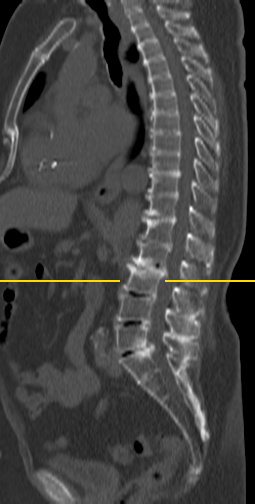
Sagittal CT along the spine; the yellow line, broken over the vertebra, marks the level of the next picture.
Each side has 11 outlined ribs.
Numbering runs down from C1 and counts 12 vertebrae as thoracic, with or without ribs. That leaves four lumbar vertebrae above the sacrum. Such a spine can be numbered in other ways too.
The slice is at L2.
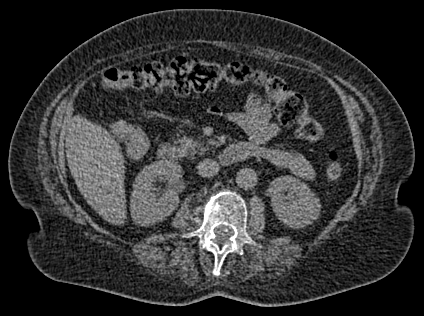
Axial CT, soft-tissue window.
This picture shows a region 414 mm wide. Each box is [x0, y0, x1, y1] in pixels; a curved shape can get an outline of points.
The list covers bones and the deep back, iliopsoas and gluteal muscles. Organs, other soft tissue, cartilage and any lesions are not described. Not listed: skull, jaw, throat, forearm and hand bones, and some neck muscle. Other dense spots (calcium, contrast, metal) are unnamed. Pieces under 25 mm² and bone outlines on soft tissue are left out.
Anatomy:
- Part of L1: [207, 241, 235, 274]
- L2 vertebra: [182, 192, 255, 254]
- Left deep back muscles: [226, 248, 289, 283]
- Right deep back muscles: [141, 244, 211, 283]
- Left psoas: [249, 197, 263, 233]
- Right psoas: [173, 199, 191, 229]